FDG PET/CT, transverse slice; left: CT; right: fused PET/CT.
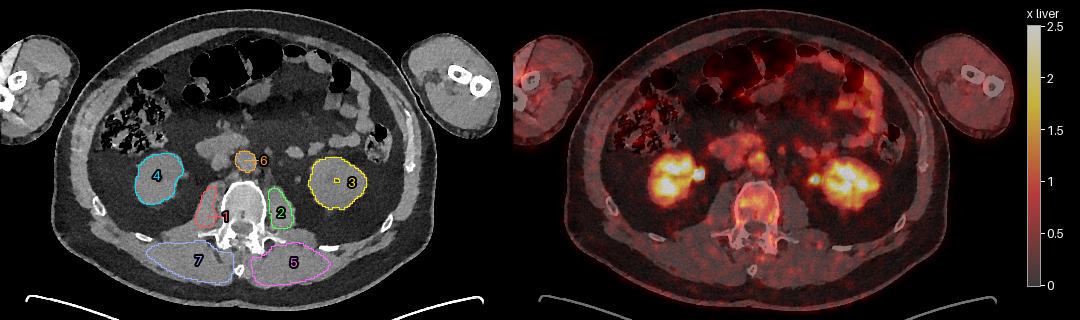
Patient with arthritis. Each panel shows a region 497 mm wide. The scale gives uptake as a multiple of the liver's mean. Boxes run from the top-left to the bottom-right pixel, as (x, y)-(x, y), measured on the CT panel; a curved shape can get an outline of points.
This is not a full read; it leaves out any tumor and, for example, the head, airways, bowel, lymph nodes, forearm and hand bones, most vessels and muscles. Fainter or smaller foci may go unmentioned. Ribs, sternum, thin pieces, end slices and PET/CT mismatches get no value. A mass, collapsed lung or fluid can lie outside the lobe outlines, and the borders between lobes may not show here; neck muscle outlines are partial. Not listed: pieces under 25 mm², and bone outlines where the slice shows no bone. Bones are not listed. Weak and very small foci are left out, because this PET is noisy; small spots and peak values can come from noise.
Abdominal level.
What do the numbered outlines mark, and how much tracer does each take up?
1: right psoas, mean uptake 0.2 times the liver's
2: left psoas, mean uptake 0.2 times the liver's
3: left kidney, mean uptake 1.7 times the liver's
4: right kidney, mean uptake 1.9 times the liver's
5: left deep back muscles, mean uptake 0.3 times the liver's
6: aorta, mean uptake 1.1 times the liver's
7: right deep back muscles, mean uptake 0.2 times the liver's
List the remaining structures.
Inferior vena cava: (212, 154)-(228, 169)
On PET there is increased uptake at (298, 175)-(306, 183) and (317, 165)-(354, 193), in or next to the left kidney (highest among them: peak over 2.5 x liver, where the scale ends). Increased uptake in or close to the right kidney lies at (146, 177)-(163, 194), (149, 160)-(176, 174) and (179, 168)-(191, 179); highest among them: peak over 2.5 x liver, where the scale ends.